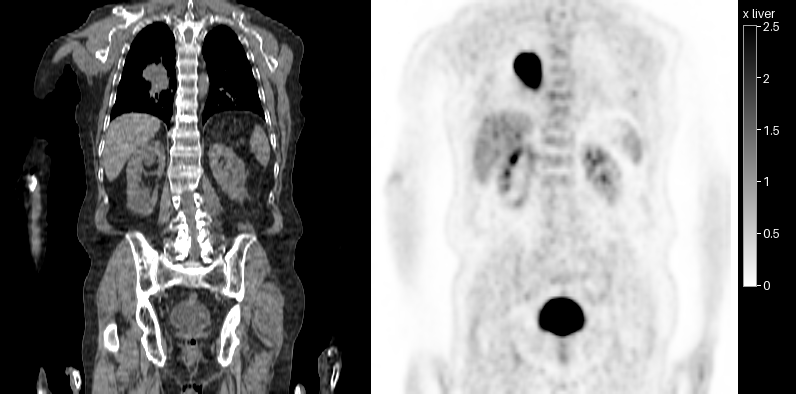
[18F]FDG PET/CT, coronal view; left: CT; right: PET, darker meaning more uptake.
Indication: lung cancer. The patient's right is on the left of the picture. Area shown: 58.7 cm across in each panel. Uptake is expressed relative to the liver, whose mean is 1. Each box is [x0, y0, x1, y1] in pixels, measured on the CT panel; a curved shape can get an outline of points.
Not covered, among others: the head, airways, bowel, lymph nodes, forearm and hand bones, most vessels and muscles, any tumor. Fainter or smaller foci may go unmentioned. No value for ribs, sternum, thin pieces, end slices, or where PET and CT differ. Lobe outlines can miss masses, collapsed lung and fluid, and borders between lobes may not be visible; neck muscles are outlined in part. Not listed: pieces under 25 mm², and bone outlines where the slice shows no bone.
The plane lies in the back part of the trunk.
On this slice:
- Urinary bladder: [171, 303, 209, 330]; peak above 2.5 times the liver's mean, the top of the scale
- Left kidney: [209, 144, 246, 202]; mean uptake 0.9 times the liver's
- Right kidney: [126, 141, 165, 215]; mean uptake 1.0 times the liver's
- Liver: [103, 113, 159, 180]; here 1.0 times the whole liver's mean
- Left lower lobe: [202, 38, 263, 124]; mean uptake 0.3 times the liver's
- Right lower lobe: [111, 63, 176, 127]; mean uptake 0.4 times the liver's
- Left upper lobe: [207, 25, 248, 65]; mean uptake 0.3 times the liver's
- Right upper lobe: [119, 22, 174, 83]; mean uptake 0.3 times the liver's
- Spleen: [250, 125, 269, 165]; mean uptake 0.8 times the liver's
- Aorta: [199, 72, 209, 96]
- Left deep back muscles: [194, 0, 211, 21]; mean uptake 0.5 times the liver's
- Right deep back muscles: [166, 0, 184, 18]; mean uptake 0.6 times the liver's
- Left gluteus maximus: [245, 291, 282, 393]; mean uptake 0.3 times the liver's
- Left gluteus medius: [245, 244, 269, 309]; mean uptake 0.3 times the liver's
- Right gluteus medius: [99, 241, 133, 315]; mean uptake 0.4 times the liver's
- Left psoas: [203, 178, 219, 215]
- Right psoas: [158, 184, 169, 224]; mean uptake 0.2 times the liver's
- Left ilium and ischium: outline 239,235 255,235 255,240 247,247 244,256 244,293 239,300 239,324 234,328 235,337 238,338 239,343 234,347 228,365 220,365 218,356 221,346 221,331 227,316 238,302 235,296 228,296 225,293 228,280 225,256 232,249; mean uptake 0.4 times the liver's
- Right ilium and ischium: [125, 231, 165, 365]; mean uptake 0.4 times the liver's
- Sacrum: [155, 250, 227, 293]; mean uptake 0.5 times the liver's
- Right femur: [104, 325, 118, 352]
- Right humerus: [30, 178, 36, 190]
- Left scapula: outline 234,13 237,16 242,16 241,24 245,28 250,28 251,31 256,31 259,34 262,52 266,53 268,59 275,59 276,68 274,71 270,71 266,59 262,55 258,38 255,37 254,33 246,33 243,30 238,19 233,18
- Right scapula: outline 114,9 125,9 126,13 132,13 133,16 137,16 138,13 141,13 142,9 143,15 141,16 141,18 138,19 138,21 135,21 134,24 128,24 127,27 118,27 117,30 115,30 114,33 111,34 110,46 108,47 108,52 105,59 105,62 100,62 100,59 97,58 96,55 97,50 106,50 107,47 109,46 109,34 111,33 113,28 115,28 116,25 124,25 125,24 125,19 122,18 121,15 115,15; mean uptake 0.5 times the liver's
- Vertebrae (parts of 17 levels): [188, 0, 192, 12] and [185, 13, 193, 21] and [168, 16, 211, 30] and [178, 28, 198, 49] and [177, 50, 197, 65] and [178, 63, 196, 77] and [178, 78, 196, 90] and [177, 91, 197, 102] and [176, 103, 196, 118] and [173, 119, 198, 133] and [172, 134, 200, 149] and [168, 150, 202, 171] and [168, 172, 200, 190] and [193, 194, 201, 205] and [172, 197, 179, 209] and [196, 210, 211, 227] and [169, 213, 187, 230] and [165, 228, 190, 249] and [198, 228, 211, 249] and [174, 244, 187, 259] and [201, 244, 219, 262] and [163, 247, 167, 252]; mean uptake 0.7 times the liver's
- Right ribs: outline 155,16 164,16 169,24 165,24 164,21 152,21 151,24 145,24 144,27 141,27 140,30 136,30 135,33 133,33 137,25 141,25 142,22 147,22 148,19 154,19 and [174, 28, 177, 40] and [122, 44, 129, 52] and [118, 59, 123, 68] and [113, 75, 120, 87] and [109, 94, 115, 105] and [104, 116, 108, 130] and [99, 141, 103, 155] and [99, 169, 102, 180]
- Left ribs: [210, 16, 232, 24] and [200, 31, 205, 40] and [239, 38, 247, 46] and [247, 53, 253, 62] and [253, 69, 259, 80] and [259, 88, 264, 102] and [265, 113, 270, 124] and [271, 134, 274, 146] and [275, 163, 277, 174] and [270, 194, 273, 202]
On PET there is increased uptake at [135, 172, 137, 174] and [139, 153, 146, 162], in or next to the right kidney (highest among them: peak above 2.5 times the liver's mean, the top of the scale).
Increased uptake in the right lung field, in or next to the right upper lobe covers [142, 53, 171, 90] (peak above 2.5 times the liver's mean, the top of the scale).